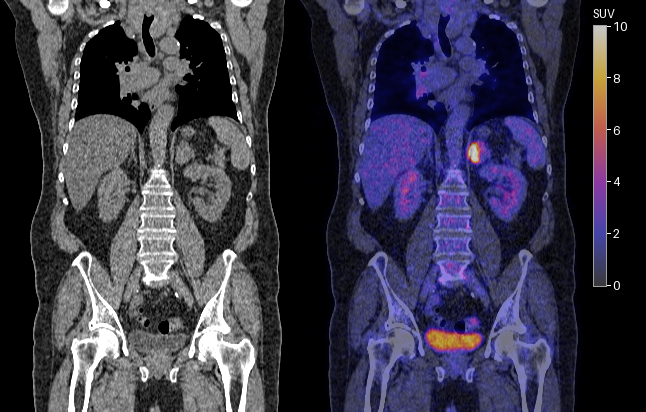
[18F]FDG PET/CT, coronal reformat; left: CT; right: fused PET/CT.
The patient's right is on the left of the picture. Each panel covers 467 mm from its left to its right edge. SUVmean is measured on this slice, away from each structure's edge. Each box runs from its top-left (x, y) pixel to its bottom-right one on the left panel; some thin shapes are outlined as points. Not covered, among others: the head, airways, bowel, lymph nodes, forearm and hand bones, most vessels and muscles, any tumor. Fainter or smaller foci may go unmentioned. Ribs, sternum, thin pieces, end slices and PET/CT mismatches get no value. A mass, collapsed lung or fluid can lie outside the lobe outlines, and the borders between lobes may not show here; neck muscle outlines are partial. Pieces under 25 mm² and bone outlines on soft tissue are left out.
The plane lies in the middle of the trunk.
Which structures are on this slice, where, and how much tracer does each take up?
Outlined structures:
- Right adrenal gland: (129, 146) to (136, 160)
- Urinary bladder: (129, 330) to (185, 351); peak SUV 8.8 in this picture
- Left kidney: (183, 163) to (231, 220); SUVmean about 2.6, similar to the liver
- Right kidney: (96, 167) to (126, 222); SUVmean about 2.9, above the liver
- Liver: (63, 114) to (136, 209); SUVmean about 2.3
- Left lower lobe: (171, 90) to (236, 130); SUVmean about 0.7, well below the liver
- Right lower lobe: outline (127, 97) (130, 99) (129, 106) (133, 109) (138, 110) (141, 103) (144, 103) (148, 109) (149, 117) (142, 124) (141, 132) (125, 117) (108, 111) (95, 111) (94, 113) (87, 113) (81, 119) (75, 119) (77, 110) (93, 107) (106, 101) (120, 103) (125, 101); SUVmean about 0.7, well below the liver
- Right middle lobe: (77, 86) to (126, 109); SUVmean about 0.7, well below the liver
- Left upper lobe: (176, 17) to (231, 102); SUVmean about 0.7, well below the liver
- Right upper lobe: (79, 22) to (136, 96); SUVmean about 0.7, well below the liver
- Pancreas: (211, 154) to (225, 168); SUVmean about 1.3, below the liver
- Spleen: (207, 116) to (248, 169); SUVmean about 2.3, similar to the liver
- Stomach: (181, 127) to (193, 136)
- Right thyroid lobe: (139, 11) to (142, 18)
- Left atrium: (144, 84) to (168, 102); SUVmean about 1.4, below the liver
- Aorta: (149, 105) to (173, 162) and (159, 37) to (179, 53); SUVmean about 1.8, below the liver
- Left iliac vein: (169, 270) to (192, 306); SUVmean about 1.6, below the liver
- Right iliac vein: (124, 266) to (140, 301); SUVmean about 1.8, below the liver
- Portal and splenic vein: (215, 148) to (223, 153)
- Pulmonary artery: (124, 67) to (157, 91) and (165, 58) to (181, 70); SUVmean about 1.7, below the liver
- Left gluteus medius: (230, 260) to (258, 334); SUVmean about 0.9
- Right gluteus medius: (53, 268) to (81, 340); SUVmean about 0.9
- Left gluteus minimus: (223, 290) to (240, 336); SUVmean about 1.1
- Right gluteus minimus: outline (82, 283) (90, 294) (92, 310) (85, 327) (72, 334) (71, 331) (84, 310); SUVmean about 0.7
- Left iliopsoas: outline (176, 195) (179, 197) (184, 209) (187, 210) (187, 214) (199, 234) (201, 254) (203, 255) (201, 257) (200, 280) (204, 278) (212, 264) (215, 262) (222, 264) (222, 276) (215, 287) (215, 291) (206, 302) (199, 301) (188, 275) (183, 271) (177, 241) (177, 208) (174, 203); SUVmean about 0.8
- Right iliopsoas: (91, 199) to (137, 306); SUVmean about 0.9
- Left ilium and acetabulum: outline (225, 249) (229, 249) (236, 255) (232, 258) (231, 269) (229, 270) (222, 296) (222, 319) (229, 330) (224, 334) (210, 334) (201, 341) (199, 347) (203, 354) (203, 359) (198, 357) (198, 345) (196, 346) (196, 353) (192, 357) (188, 357) (193, 335) (202, 311) (223, 280) (225, 269) (223, 251); SUVmean about 1.2
- Left inferior pubic (ischiopubic) ramus: (169, 367) to (177, 381)
- Right ilium and acetabulum: outline (82, 251) (87, 251) (91, 257) (89, 272) (93, 286) (111, 305) (116, 315) (123, 333) (126, 351) (128, 352) (126, 355) (124, 355) (122, 346) (116, 344) (109, 334) (98, 330) (94, 332) (89, 327) (89, 322) (93, 317) (91, 294) (79, 268) (75, 263) (72, 265) (73, 260); SUVmean about 1.3
- Right inferior pubic (ischiopubic) ramus: (140, 367) to (147, 381)
- Left clavicle: (188, 0) to (196, 3)
- Right clavicle: (100, 0) to (109, 8)
- Left femur: (198, 331) to (254, 411); SUVmean about 0.8
- Right femur: (68, 328) to (117, 411); SUVmean about 0.9
- Left humerus: (230, 0) to (251, 6); SUVmean about 0.6
- Right humerus: (48, 0) to (67, 14); SUVmean about 0.5
- Vertebrae (parts of five levels): (145, 170) to (170, 186) and (140, 191) to (173, 209) and (138, 213) to (175, 231) and (137, 236) to (175, 256) and (141, 260) to (172, 280); SUVmean about 2.3
- Right ribs: (105, 22) to (112, 25) and (90, 30) to (97, 36) and (80, 43) to (84, 50) and (76, 58) to (79, 65) and (74, 71) to (79, 78) and (73, 84) to (78, 93) and (71, 99) to (76, 109) and (69, 120) to (73, 128) and (63, 144) to (67, 153) and (59, 172) to (62, 181) and (64, 199) to (67, 203)
- Left ribs: (194, 15) to (201, 20) and (211, 22) to (218, 27) and (221, 34) to (225, 40) and (224, 47) to (228, 53) and (227, 62) to (230, 68) and (230, 77) to (234, 83) and (232, 92) to (236, 102) and (237, 112) to (240, 121) and (247, 137) to (250, 145) and (251, 163) to (253, 173) and (247, 191) to (250, 198)
On PET there is increased uptake at (208, 193) to (210, 196) and (215, 191) to (218, 194), in or next to the left kidney (highest among them: peak SUV 4.3 in this picture). Increased uptake in or close to the right kidney lies at (106, 189) to (112, 194), (107, 200) to (111, 201) and (112, 172) to (118, 181); highest among them: peak SUV 5.0 in this picture.
Focal uptake in the lower chest or upper abdomen, left of the midline, at (170, 142) to (186, 162): peak over SUV 10, where the scale ends. A focus of increased uptake lies in the chest, right of the midline, next to the right middle lobe and the pulmonary artery, at (121, 92) to (123, 95); peak SUV 3.2 in this picture.